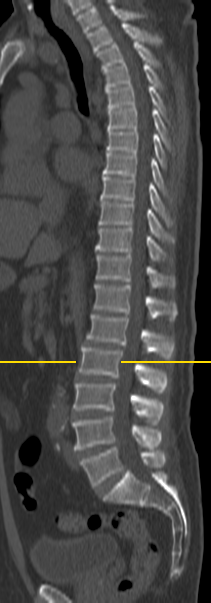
Sagittal CT along the spine; the yellow line, broken over the vertebra, marks the level of the next picture.
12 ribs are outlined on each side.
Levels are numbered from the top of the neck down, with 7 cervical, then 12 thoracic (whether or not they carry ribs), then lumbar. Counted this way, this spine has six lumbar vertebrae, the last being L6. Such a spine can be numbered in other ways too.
The line runs through the body of L3.
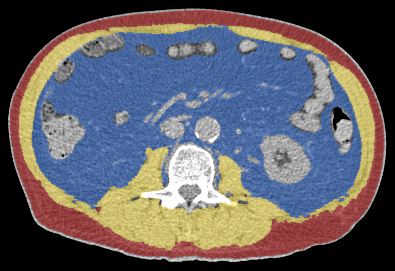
CT, axial slice, soft-tissue window, with three tissues tinted.
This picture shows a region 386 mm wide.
Body composition at L3:
Red: subcutaneous fat, 127 cm²
Blue: visceral fat, 322 cm²
Yellow: skeletal muscle, 156 cm²